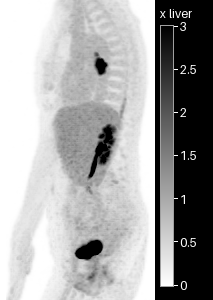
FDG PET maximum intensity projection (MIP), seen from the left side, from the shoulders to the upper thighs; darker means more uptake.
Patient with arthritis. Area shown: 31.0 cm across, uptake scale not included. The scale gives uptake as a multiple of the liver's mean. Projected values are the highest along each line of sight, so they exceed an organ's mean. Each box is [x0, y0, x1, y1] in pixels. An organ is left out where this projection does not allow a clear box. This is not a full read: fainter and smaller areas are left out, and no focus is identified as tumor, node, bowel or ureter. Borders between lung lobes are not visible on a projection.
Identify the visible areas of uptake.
Liver, [51, 97, 123, 190], projected value about 1.1 x the liver's mean. Urinary bladder [72, 239, 102, 262]: peak over 3 x liver, where the scale ends. The kidney region is at [91, 117, 119, 173], peak over 3 x liver, where the scale ends.
A focus of increased uptake lies at the level of the chest, at [93, 56, 108, 76]; peak over 3 x liver, where the scale ends.